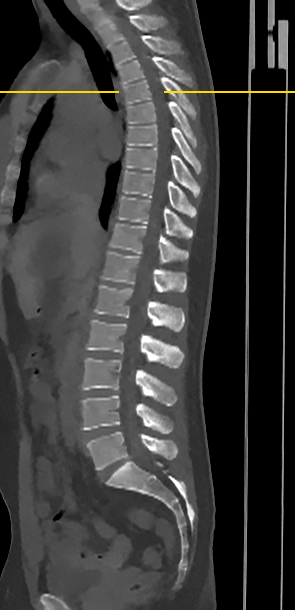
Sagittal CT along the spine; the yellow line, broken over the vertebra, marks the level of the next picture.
Level: T5.
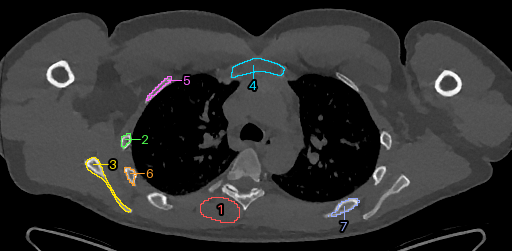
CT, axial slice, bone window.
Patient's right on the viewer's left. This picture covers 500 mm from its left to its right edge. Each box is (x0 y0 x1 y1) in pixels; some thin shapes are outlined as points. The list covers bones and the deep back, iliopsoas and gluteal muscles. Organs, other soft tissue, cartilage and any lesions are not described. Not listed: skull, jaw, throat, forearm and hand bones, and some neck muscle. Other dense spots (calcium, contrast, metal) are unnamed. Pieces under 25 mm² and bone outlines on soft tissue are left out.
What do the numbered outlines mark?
1: right deep back muscles
2: right 3rd rib
3: right scapula
4: sternum
5: right 2nd rib
6: right 4th rib
7: left 5th rib
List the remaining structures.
T5 vertebra: (227 149 260 182) and outline 222,188 238,195 248,195 261,189 263,194 253,200 244,210 228,194 222,194
Part of T6: (224 185 237 191)
Left 2nd rib: (335 72 357 89)
Left 3rd rib: (380 130 391 148)
Left 4th rib: (374 166 385 183)
Right 5th rib: (146 192 170 209)
Right 6th rib: (206 180 224 192)
Left humerus: (434 69 463 96)
Right humerus: (46 59 74 87)
Left scapula: outline 401,175 409,180 407,187 400,193 387,197 372,216 364,217 378,204 382,195
Left deep back muscles: (249 198 287 223)